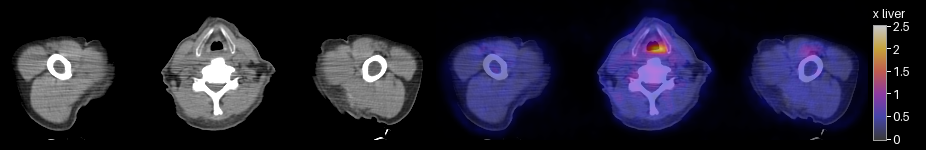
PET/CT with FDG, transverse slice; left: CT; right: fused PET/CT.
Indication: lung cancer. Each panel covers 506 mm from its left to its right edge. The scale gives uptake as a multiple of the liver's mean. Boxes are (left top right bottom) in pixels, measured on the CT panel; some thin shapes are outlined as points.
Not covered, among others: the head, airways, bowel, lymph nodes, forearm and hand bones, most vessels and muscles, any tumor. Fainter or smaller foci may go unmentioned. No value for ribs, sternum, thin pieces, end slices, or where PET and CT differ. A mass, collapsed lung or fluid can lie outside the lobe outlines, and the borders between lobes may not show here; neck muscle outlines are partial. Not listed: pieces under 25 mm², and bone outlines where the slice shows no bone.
The slice passes through the middle of the neck.
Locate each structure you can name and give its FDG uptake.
[{"structure": "left deep back muscles (part)", "location": "(223 95 239 112)", "uptake": "mean uptake 0.6 times the liver's"}, {"structure": "right deep back muscles (part)", "location": "(191 97 208 113)", "uptake": "mean uptake 0.5 times the liver's"}, {"structure": "left humerus", "location": "(362 55 386 81)", "uptake": "mean uptake 0.5 times the liver's"}, {"structure": "right humerus", "location": "(47 54 70 79)", "uptake": "mean uptake 0.5 times the liver's"}, {"structure": "cervical vertebrae (parts of two levels)", "location": "(205 61 226 73) and outline 227,66 233,69 228,79 232,81 237,78 237,86 226,90 219,97 217,104 221,112 215,114 212,97 204,90 193,89 194,78 201,80 204,68 216,74 223,72"}]
There is a focus of increased uptake in the middle of the neck, near the midline, in front of the spine (peak uptake 2.2 times the liver's mean), at (212 44 230 52).